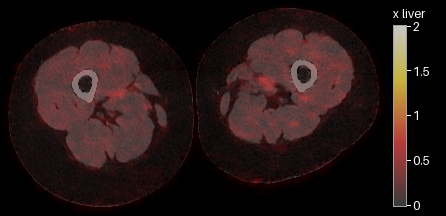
[18F]FDG PET/CT, axial view; fused image.
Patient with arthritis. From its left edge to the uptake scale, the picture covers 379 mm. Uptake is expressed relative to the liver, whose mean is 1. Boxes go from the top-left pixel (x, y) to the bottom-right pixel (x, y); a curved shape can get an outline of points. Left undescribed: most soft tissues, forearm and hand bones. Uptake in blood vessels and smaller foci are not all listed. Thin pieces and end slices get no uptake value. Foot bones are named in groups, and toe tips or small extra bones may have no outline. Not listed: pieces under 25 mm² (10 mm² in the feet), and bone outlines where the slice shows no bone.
The slice passes through the thighs.
| Structure | Location | Uptake |
|---|---|---|
| left femur | (290, 58) to (317, 91) | about 0.1 x liver |
| right femur | (72, 69) to (97, 102) | about 0.1 x liver |